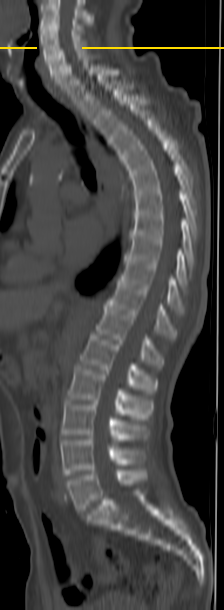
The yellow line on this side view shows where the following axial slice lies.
The line runs through the body of C5.
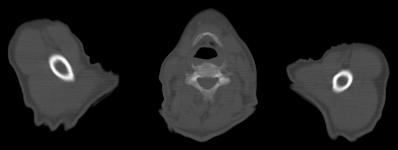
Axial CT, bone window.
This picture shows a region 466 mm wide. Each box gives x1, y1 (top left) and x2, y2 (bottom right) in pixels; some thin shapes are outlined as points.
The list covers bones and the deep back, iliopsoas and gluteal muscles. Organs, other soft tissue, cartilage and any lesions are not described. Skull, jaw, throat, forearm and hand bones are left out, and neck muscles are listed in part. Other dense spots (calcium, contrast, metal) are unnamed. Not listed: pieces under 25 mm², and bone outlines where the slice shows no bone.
Structures:
Part of C4: x1=204 y1=95 x2=211 y2=100
C5 vertebra: x1=185 y1=63 x2=230 y2=98
Left humerus: x1=332 y1=70 x2=352 y2=93
Right humerus: x1=49 y1=54 x2=74 y2=81